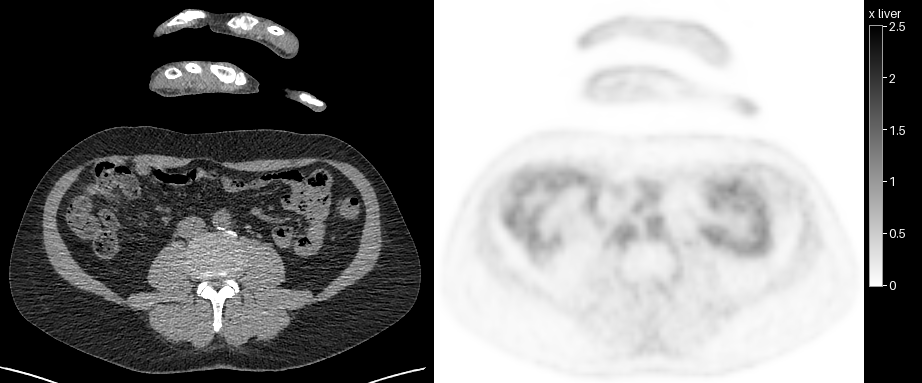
[18F]FDG PET/CT, axial slice; left: CT; right: PET, darker meaning more uptake.
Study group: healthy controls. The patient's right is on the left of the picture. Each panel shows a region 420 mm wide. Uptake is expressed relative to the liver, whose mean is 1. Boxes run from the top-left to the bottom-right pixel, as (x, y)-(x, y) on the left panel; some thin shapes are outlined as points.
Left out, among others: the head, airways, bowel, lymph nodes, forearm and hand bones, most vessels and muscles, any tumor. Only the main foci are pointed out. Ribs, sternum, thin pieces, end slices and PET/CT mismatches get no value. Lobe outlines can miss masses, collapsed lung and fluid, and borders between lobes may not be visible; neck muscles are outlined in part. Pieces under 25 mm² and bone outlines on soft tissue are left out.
The slice passes through the abdomen.
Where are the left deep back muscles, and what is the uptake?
At (225, 293)-(284, 342); mean uptake 0.2 times the liver's.
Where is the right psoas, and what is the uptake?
At (151, 243)-(185, 289); mean uptake 0.3 times the liver's.
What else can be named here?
Inferior vena cava: (178, 216)-(205, 238); mean uptake 0.7 times the liver's
Right deep back muscles: (152, 298)-(211, 343); mean uptake 0.2 times the liver's
Aorta: (212, 209)-(231, 228); mean uptake 0.8 times the liver's
Left psoas: (246, 240)-(282, 285); mean uptake 0.3 times the liver's
Vertebrae (parts of two levels): (228, 280)-(237, 291) and (197, 283)-(205, 294) and outline (226, 286) (233, 290) (233, 294) (226, 297) (222, 303) (220, 326) (215, 329) (214, 306) (212, 301) (201, 296) (201, 293) (206, 287) (217, 293); mean uptake 0.3 times the liver's